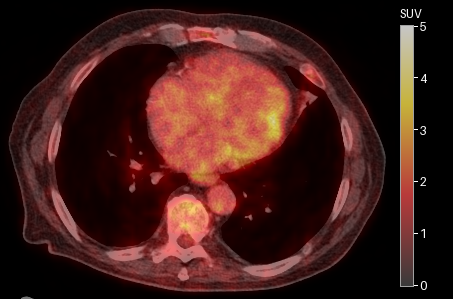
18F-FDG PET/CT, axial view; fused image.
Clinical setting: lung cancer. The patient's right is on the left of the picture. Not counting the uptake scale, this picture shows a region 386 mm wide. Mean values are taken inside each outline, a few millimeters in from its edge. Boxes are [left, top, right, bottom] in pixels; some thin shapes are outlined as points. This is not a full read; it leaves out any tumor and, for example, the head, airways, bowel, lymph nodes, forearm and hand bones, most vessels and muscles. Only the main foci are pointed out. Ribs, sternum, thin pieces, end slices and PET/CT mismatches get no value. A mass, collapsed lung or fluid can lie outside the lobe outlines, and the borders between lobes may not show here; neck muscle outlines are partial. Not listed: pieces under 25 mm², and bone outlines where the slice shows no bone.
Thoracic level.
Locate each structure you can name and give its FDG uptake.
On this slice:
- Left lower lobe: [222, 102, 342, 262]; SUVmean 0.3
- Right lower lobe: [55, 88, 185, 245]; SUVmean 0.4
- Right middle lobe: [79, 45, 173, 110]; SUVmean 0.3
- Left upper lobe: [304, 81, 328, 104]
- Myocardium: outline 260,76 275,76 282,80 293,94 295,111 287,135 267,156 237,164 231,157 261,146 282,122 286,110 282,89 275,84 252,88 241,101 216,111 207,122 205,111 237,83; SUVmean 2.1
- Left atrium: [168, 126, 230, 170]; SUVmean 2.0
- Right atrium: [145, 74, 202, 148]; SUVmean 2.0
- Left ventricle: [208, 85, 285, 156]; SUVmean 2.3
- Right ventricle: [183, 49, 271, 113]; SUVmean 1.9
- Aorta: [208, 185, 236, 215]; SUVmean 1.9
- Left deep back muscles: [189, 262, 235, 279]; SUVmean 1.1
- Right deep back muscles: [135, 259, 178, 276]; SUVmean 0.9
- Sternum: [187, 27, 223, 43]
- Vertebrae (parts of two levels): [152, 194, 213, 265] and [179, 268, 187, 279]; SUVmean 2.2
- Right ribs: [71, 62, 96, 88] and [48, 123, 61, 161] and outline 52,192 56,192 61,197 81,241 69,232 63,222 55,207 and [108, 246, 142, 259]
- Left ribs: [311, 72, 324, 88] and [342, 119, 352, 150] and [331, 180, 347, 221] and [243, 257, 299, 275]